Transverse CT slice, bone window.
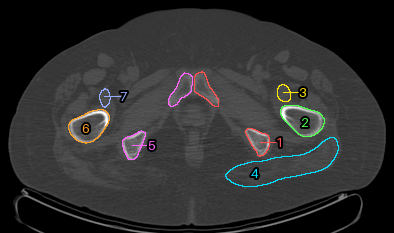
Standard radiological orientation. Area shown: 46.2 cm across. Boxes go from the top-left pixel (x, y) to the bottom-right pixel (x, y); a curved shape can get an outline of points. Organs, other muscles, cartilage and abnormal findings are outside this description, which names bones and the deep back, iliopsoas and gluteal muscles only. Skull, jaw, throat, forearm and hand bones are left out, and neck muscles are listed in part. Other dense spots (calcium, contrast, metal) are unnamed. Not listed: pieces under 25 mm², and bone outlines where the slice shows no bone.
Pelvis.
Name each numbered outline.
1: left hip bone
2: left femur
3: left iliopsoas
4: left gluteus maximus
5: right hip bone
6: right femur
7: right iliopsoas
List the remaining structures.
Right gluteus maximus: (57, 145) to (162, 188)